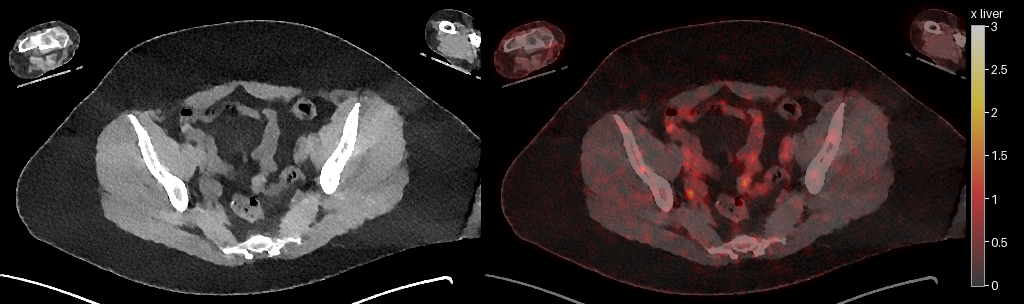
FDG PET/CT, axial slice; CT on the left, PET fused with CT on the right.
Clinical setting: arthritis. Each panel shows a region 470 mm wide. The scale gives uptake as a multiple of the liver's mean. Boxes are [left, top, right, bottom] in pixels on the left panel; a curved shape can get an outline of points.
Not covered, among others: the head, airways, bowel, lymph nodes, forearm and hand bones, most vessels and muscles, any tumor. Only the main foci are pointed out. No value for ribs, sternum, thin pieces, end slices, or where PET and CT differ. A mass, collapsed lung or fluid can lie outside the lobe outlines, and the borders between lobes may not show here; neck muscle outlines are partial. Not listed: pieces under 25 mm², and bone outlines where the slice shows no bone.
Pelvis.
| Structure | Location | Uptake |
|---|---|---|
| left external iliac artery | [298, 137, 303, 145] | - |
| right external iliac artery | [197, 146, 205, 156] | - |
| left external iliac vein | [295, 147, 306, 162] | - |
| right external iliac vein | [198, 155, 208, 168] | - |
| left gluteus maximus | outline 395,175 402,175 403,186 393,205 344,229 317,248 304,248 304,238 321,220 365,197 | mean uptake 0.2 times the liver's |
| right gluteus maximus | outline 104,195 152,220 203,238 219,250 222,260 213,262 186,249 133,233 106,213 | mean uptake 0.2 times the liver's |
| left gluteus medius | [349, 104, 402, 196] | mean uptake 0.2 times the liver's |
| right gluteus medius | outline 107,132 119,135 129,168 174,215 174,219 164,219 126,202 104,186 98,169 98,152 101,138 | mean uptake 0.2 times the liver's |
| left gluteus minimus | [347, 106, 374, 171] | mean uptake 0.2 times the liver's |
| right gluteus minimus | outline 124,124 131,129 140,157 151,176 162,186 165,197 150,188 133,169 121,137 120,129 | mean uptake 0.2 times the liver's |
| left iliopsoas | [301, 99, 353, 162] | mean uptake 0.2 times the liver's |
| right iliopsoas | [144, 121, 199, 177] | mean uptake 0.2 times the liver's |
| left ilium | outline 356,103 358,118 352,153 341,169 335,190 325,193 320,185 320,172 339,145 | mean uptake 0.4 times the liver's |
| right ilium | outline 132,114 149,137 158,161 183,183 186,191 183,210 173,207 164,186 148,170 138,134 128,116 | mean uptake 0.4 times the liver's |
| sacrum | [222, 237, 300, 259] | mean uptake 0.4 times the liver's |